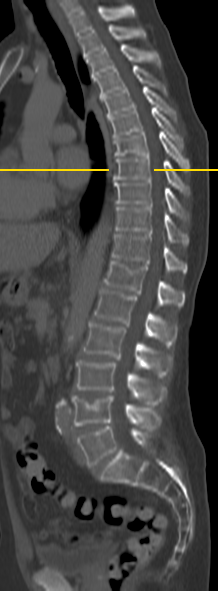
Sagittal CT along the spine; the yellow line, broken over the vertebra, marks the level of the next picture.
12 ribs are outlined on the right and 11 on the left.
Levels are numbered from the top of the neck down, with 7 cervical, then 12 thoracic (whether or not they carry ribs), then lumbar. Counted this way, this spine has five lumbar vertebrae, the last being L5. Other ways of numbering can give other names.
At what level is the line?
The line runs through the body of T8.
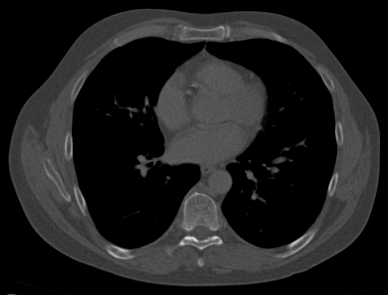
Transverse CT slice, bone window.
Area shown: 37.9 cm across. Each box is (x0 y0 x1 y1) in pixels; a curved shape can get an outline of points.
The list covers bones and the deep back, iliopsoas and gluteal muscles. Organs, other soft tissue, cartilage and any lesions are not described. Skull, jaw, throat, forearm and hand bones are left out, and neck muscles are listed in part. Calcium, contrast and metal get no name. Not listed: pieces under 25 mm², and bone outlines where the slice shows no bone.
Part of T7: (198 258 202 265). T8 vertebra at (182 192 219 231) and outline 186,235 197,240 205,240 214,235 221,238 222,243 211,243 204,248 185,243 178,245 170,253 166,253 166,246 176,246. The left 5th rib is at (319 69 333 90). The left 6th rib is at (335 123 342 145). Left 7th rib: (328 174 338 196). Left 8th rib at outline 312,231 313,236 299,250 288,256 275,256 284,254 288,250 288,244. Right 5th rib: (71 74 85 100). The right 6th rib is at (65 134 71 160). Right 7th rib: (74 186 85 214). Right 8th rib: (106 246 134 259). Sternum: (181 26 223 39). The right scapula is at outline 46,160 50,162 58,174 70,197 69,200 62,196 54,181 47,175 44,168. Left deep back muscles: (206 248 257 268). Right deep back muscles at (145 248 196 270).